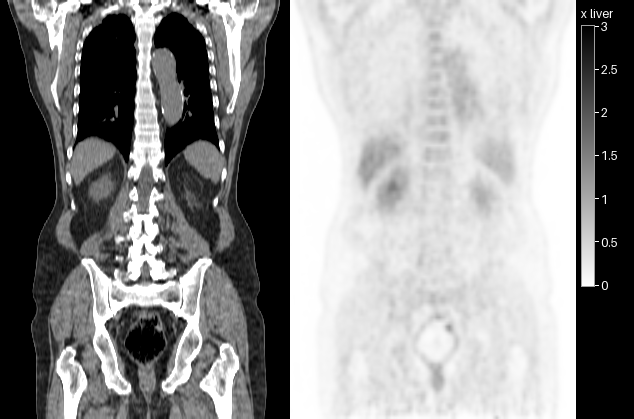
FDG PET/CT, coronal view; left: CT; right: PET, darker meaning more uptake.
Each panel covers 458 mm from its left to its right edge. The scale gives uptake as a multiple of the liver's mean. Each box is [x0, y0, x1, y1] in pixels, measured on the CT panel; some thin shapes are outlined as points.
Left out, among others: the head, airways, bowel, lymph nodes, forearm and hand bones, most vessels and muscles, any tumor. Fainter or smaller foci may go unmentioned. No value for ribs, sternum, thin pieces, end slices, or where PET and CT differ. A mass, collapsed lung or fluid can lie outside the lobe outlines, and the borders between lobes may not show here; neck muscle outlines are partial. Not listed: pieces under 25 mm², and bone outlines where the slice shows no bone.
The plane lies in the back part of the trunk.
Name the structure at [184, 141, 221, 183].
Spleen, mean uptake 0.7 times the liver's.
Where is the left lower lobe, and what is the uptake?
At [165, 75, 218, 162]; mean uptake 0.4 times the liver's.
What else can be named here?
Left scapula: outline 211,0 229,3 235,18 240,19 242,22 239,41 240,80 231,112 227,112 227,106 233,96 227,34 221,16 213,15 210,12 208,3; mean uptake 0.4 times the liver's
Left clavicle: [197, 0, 210, 5]
Aorta: [152, 50, 183, 127]; mean uptake 0.8 times the liver's
Right scapula: outline 67,0 77,0 80,5 77,12 68,12 65,16 59,55 59,50 56,46 51,49 46,22 50,22 54,18 58,3 66,3 and [51, 72, 58, 105]; mean uptake 0.5 times the liver's
Left ribs: [155, 16, 160, 24] and [197, 25, 206, 33] and [206, 38, 210, 46] and [208, 50, 212, 62] and [210, 66, 215, 74] and [210, 81, 215, 90] and [213, 97, 218, 108] and [215, 116, 218, 127] and [220, 141, 223, 152] and [161, 153, 163, 158] and [222, 169, 226, 180] and [161, 172, 164, 180] and [215, 197, 217, 205]
Right lower lobe: [77, 69, 136, 158]; mean uptake 0.4 times the liver's
Sacrum: [109, 278, 181, 312]; mean uptake 0.5 times the liver's
Left femur: [200, 344, 238, 418]; mean uptake 0.2 times the liver's
Left gluteus minimus: [203, 328, 212, 340]
Right psoas: [119, 203, 123, 212]
Right kidney: [89, 175, 113, 199]
Right ribs: [102, 6, 117, 15] and [83, 28, 90, 37] and [77, 41, 81, 49] and [76, 53, 80, 62] and [75, 66, 79, 77] and [74, 84, 79, 96] and [73, 103, 77, 115] and [73, 125, 76, 137] and [67, 147, 71, 158] and [131, 153, 132, 158] and [128, 169, 132, 177] and [66, 172, 69, 183] and [71, 200, 74, 208]
Left hip bone: outline 204,256 207,256 207,259 211,260 211,262 204,272 198,297 198,330 201,335 201,346 191,360 190,374 186,380 183,380 182,384 177,384 172,393 166,393 161,387 162,381 165,381 175,368 177,347 188,324 183,315 178,315 183,305 183,285 180,284 180,278 187,275 199,260 204,259; mean uptake 0.4 times the liver's
Vertebrae (parts of 17 levels): [120, 0, 170, 18] and [135, 19, 154, 30] and [138, 31, 152, 46] and [139, 47, 150, 58] and [138, 59, 149, 71] and [137, 72, 149, 83] and [137, 84, 152, 99] and [136, 97, 155, 112] and [135, 116, 157, 130] and [134, 131, 160, 146] and [133, 147, 160, 165] and [132, 166, 140, 180] and [153, 166, 160, 180] and [129, 188, 137, 199] and [150, 188, 163, 205] and [123, 203, 157, 237] and outline 131,225 132,234 136,241 142,235 150,238 149,243 155,247 154,255 148,252 145,244 142,243 138,259 136,259 133,241 126,240 126,235 129,234 and [153, 225, 157, 237] and [116, 238, 123, 243] and [157, 244, 161, 252] and outline 128,247 132,247 134,260 138,260 139,256 143,256 144,253 153,256 153,259 157,260 158,263 157,271 146,259 143,260 138,268 134,268 133,260 128,259 and [117, 256, 122, 259] and [114, 263, 138, 280] and [150, 263, 175, 277]; mean uptake 0.7 times the liver's
Left upper lobe: [154, 13, 208, 77]; mean uptake 0.2 times the liver's
Right femur: [56, 347, 86, 418]; mean uptake 0.2 times the liver's
Right upper lobe: [80, 16, 135, 90]; mean uptake 0.3 times the liver's
Left deep back muscles: [159, 231, 174, 246]
Left humerus: [230, 0, 258, 21]; mean uptake 0.2 times the liver's
Right clavicle: [78, 0, 90, 2]
Right humerus: [32, 0, 57, 21]; mean uptake 0.3 times the liver's
Right ilium and ischium: outline 81,260 92,260 99,271 108,278 107,302 108,309 112,315 105,319 103,327 107,331 116,356 117,371 125,381 128,381 130,393 117,393 113,387 107,387 105,375 101,368 101,360 92,343 95,334 94,300 89,272 82,265; mean uptake 0.4 times the liver's
Left gluteus medius: [204, 266, 242, 343]; mean uptake 0.3 times the liver's
Liver: [71, 138, 115, 183]; mean uptake on this slice 1.0 times the whole liver's mean
Right gluteus medius: [51, 266, 88, 352]; mean uptake 0.3 times the liver's